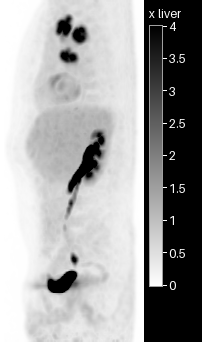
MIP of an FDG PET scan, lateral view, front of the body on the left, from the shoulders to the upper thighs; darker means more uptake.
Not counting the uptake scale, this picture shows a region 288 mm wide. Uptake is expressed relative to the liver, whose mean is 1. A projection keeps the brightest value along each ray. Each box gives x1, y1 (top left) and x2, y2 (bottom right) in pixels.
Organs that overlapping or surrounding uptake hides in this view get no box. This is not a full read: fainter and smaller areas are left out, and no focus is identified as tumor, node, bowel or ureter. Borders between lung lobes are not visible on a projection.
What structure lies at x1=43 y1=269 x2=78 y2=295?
Urinary bladder, peak above 4 times the liver's mean, the top of the scale.
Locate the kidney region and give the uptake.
At x1=74 y1=121 x2=112 y2=187; peak above 4 times the liver's mean, the top of the scale.
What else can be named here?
Heart: x1=31 y1=64 x2=81 y2=115; peak uptake 1.9 times the liver's mean
Liver: x1=22 y1=102 x2=115 y2=187; projected value about 1.1 x the liver's mean
Increased uptake at the level of the chest covers x1=53 y1=14 x2=88 y2=45 (peak above 4 times the liver's mean, the top of the scale). A focus of increased uptake lies at the level of the chest, at x1=57 y1=46 x2=78 y2=65; peak above 4 times the liver's mean, the top of the scale.
Further areas of uptake project over the abdomen or pelvis at x1=66 y1=177 x2=83 y2=212 and x1=69 y1=254 x2=77 y2=265; brightest of these: peak above 4 times the liver's mean, the top of the scale.